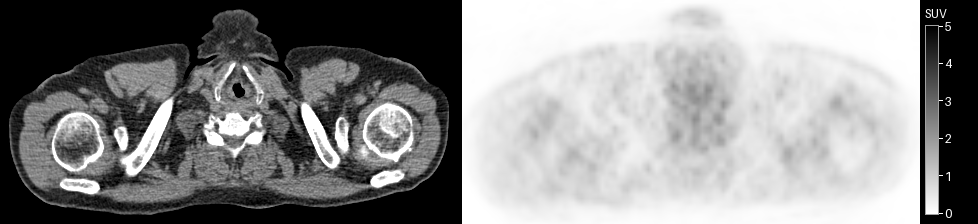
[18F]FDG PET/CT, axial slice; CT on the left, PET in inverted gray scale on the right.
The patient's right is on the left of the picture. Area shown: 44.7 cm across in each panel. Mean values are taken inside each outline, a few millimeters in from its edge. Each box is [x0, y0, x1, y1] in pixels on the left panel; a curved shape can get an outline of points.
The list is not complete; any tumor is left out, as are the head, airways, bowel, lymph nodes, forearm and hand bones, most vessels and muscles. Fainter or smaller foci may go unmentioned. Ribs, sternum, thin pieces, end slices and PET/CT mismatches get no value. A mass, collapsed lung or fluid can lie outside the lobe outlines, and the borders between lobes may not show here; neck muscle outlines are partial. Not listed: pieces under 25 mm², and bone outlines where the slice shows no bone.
Level of the lower cervical spine.
On this slice:
- Left paraspinal muscles (part): [243, 150, 271, 179]; mean SUV 0.9
- Right paraspinal muscles (part): [195, 150, 226, 179]; mean SUV 0.8
- Left clavicle: outline 303,103 312,111 331,145 343,156 335,167 328,166 320,157 302,114; mean SUV 1.1
- Right clavicle: outline 168,99 172,100 171,109 151,154 137,172 128,174 119,163 119,157 139,145 158,110; mean SUV 0.8
- Left humerus: [363, 103, 413, 160]; mean SUV 0.7
- Right humerus: [52, 112, 103, 171]; mean SUV 0.9
- Left scapula: [335, 124, 373, 159] and [371, 170, 402, 187]; mean SUV 0.8
- Right scapula: [61, 178, 98, 193] and [116, 129, 127, 154]; mean SUV 0.8
- Cervical vertebrae (parts of two levels): [204, 114, 262, 135] and [204, 128, 222, 141] and [246, 131, 263, 142] and [210, 140, 223, 144]; mean SUV 1.7